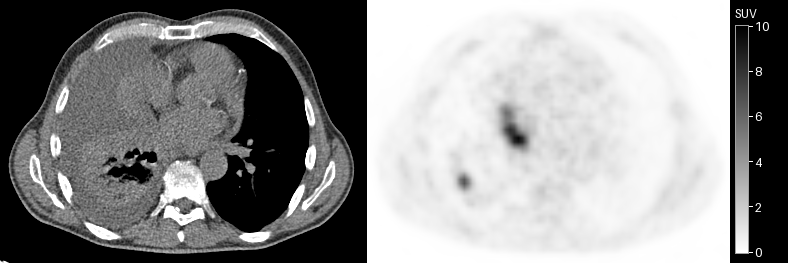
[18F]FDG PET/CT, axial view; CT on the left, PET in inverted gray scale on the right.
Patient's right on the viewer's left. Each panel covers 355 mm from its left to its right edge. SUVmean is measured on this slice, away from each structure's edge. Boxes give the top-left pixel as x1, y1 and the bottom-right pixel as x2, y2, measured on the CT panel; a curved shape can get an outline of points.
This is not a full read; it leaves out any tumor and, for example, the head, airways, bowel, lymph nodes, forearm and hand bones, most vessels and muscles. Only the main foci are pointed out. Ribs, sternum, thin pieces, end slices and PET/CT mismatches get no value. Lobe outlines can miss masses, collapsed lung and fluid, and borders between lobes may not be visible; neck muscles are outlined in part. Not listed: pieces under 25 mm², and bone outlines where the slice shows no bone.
Chest.
The lower lobe of the left lung is at x1=207 y1=129 x2=307 y2=231, mean SUV 0.5. The upper lobe of the left lung is at x1=210 y1=34 x2=307 y2=136, mean SUV 0.3. Heart muscle, x1=213 y1=72 x2=244 y2=110, mean SUV 1.1. The left atrium is at x1=161 y1=106 x2=223 y2=147, mean SUV 1.3. Right atrium, x1=144 y1=65 x2=173 y2=104, mean SUV 1.2. Right ventricle x1=184 y1=43 x2=235 y2=81: mean SUV 1.1. Aorta, x1=201 y1=151 x2=227 y2=181 and x1=187 y1=78 x2=203 y2=105, mean SUV 1.2. The left paraspinal muscles are at x1=187 y1=223 x2=229 y2=244, mean SUV 0.9. The right paraspinal muscles are at x1=139 y1=220 x2=176 y2=242, mean SUV 0.8. Left scapula at outline 331,162 334,164 333,179 306,208 303,208 303,202 321,184. Right scapula at outline 32,156 38,159 45,187 55,195 62,207 56,205 44,188 31,176 29,163. Sternum: x1=165 y1=25 x2=195 y2=38. Vertebrae (parts of two levels): x1=164 y1=174 x2=204 y2=204 and x1=164 y1=209 x2=204 y2=224 and x1=177 y1=231 x2=183 y2=241. Right ribs at x1=96 y1=34 x2=110 y2=48 and x1=56 y1=89 x2=67 y2=113 and x1=51 y1=137 x2=59 y2=156 and x1=59 y1=175 x2=72 y2=202 and x1=152 y1=195 x2=166 y2=215 and x1=85 y1=222 x2=120 y2=239. Left ribs: x1=253 y1=29 x2=275 y2=50 and x1=305 y1=100 x2=313 y2=125 and x1=305 y1=146 x2=315 y2=168 and x1=287 y1=186 x2=303 y2=216 and x1=203 y1=199 x2=207 y2=206 and x1=239 y1=232 x2=269 y2=241.
A focus of increased uptake lies in the chest, right of the midline, next to the left atrium, at x1=131 y1=102 x2=163 y2=153; SUV up to 9.7 here. Focal uptake in the chest, right of the midline, at x1=90 y1=172 x2=104 y2=191: SUV up to 6.6 here.